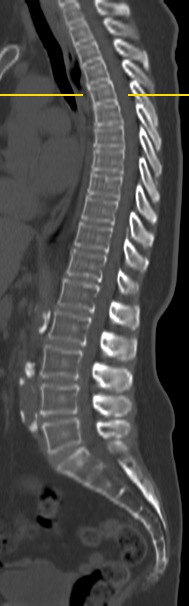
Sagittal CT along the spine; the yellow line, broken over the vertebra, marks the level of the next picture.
The line runs through the body of T5.
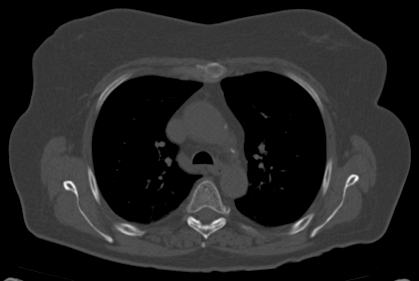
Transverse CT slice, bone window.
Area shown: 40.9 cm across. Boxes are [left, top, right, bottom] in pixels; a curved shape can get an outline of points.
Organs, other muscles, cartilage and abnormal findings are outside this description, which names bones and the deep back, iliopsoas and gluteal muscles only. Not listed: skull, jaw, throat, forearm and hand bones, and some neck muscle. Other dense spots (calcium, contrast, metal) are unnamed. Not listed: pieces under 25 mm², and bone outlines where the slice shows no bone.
| Structure | Location |
|---|---|
| T5 vertebra | [188, 181, 225, 212] and [188, 218, 225, 237] |
| part of T6 | [212, 218, 222, 223] |
| left 3rd rib | [288, 73, 322, 112] |
| left 4th rib | [322, 161, 331, 195] |
| left 5th rib | [288, 215, 313, 234] |
| left 6th rib | [240, 225, 259, 234] and [225, 207, 229, 217] |
| right 3rd rib | [97, 76, 127, 110] |
| right 4th rib | [88, 168, 99, 203] |
| right 5th rib | [115, 224, 145, 235] |
| sternum | [198, 63, 224, 80] |
| left scapula | outline 351,174 357,175 358,180 347,188 343,202 335,214 312,235 313,230 324,222 341,202 345,182 |
| right scapula | outline 67,180 75,185 79,206 89,221 98,230 109,236 111,240 107,240 96,231 81,214 75,195 63,187 63,182 |
| left deep back muscles | [211, 228, 248, 249] |
| right deep back muscles | [166, 228, 199, 247] |